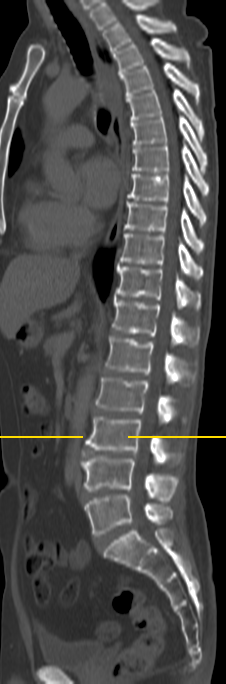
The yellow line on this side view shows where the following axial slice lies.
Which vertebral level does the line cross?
The slice is at L3.
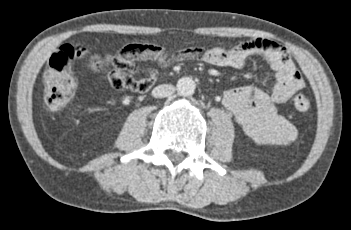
Transverse CT slice, soft-tissue window.
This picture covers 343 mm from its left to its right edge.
Cross-sectional areas at the third lumbar vertebra:
Subcutaneous fat: 110 cm²
Visceral fat: 163 cm²
Skeletal muscle: 127 cm², mean density 44 HU